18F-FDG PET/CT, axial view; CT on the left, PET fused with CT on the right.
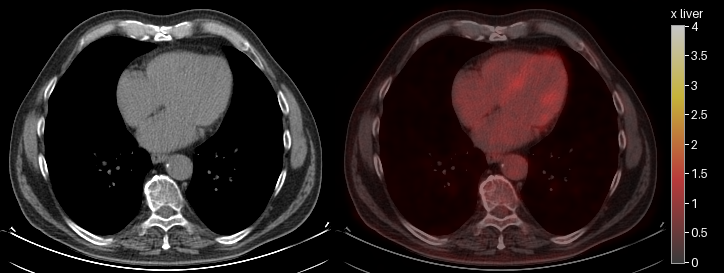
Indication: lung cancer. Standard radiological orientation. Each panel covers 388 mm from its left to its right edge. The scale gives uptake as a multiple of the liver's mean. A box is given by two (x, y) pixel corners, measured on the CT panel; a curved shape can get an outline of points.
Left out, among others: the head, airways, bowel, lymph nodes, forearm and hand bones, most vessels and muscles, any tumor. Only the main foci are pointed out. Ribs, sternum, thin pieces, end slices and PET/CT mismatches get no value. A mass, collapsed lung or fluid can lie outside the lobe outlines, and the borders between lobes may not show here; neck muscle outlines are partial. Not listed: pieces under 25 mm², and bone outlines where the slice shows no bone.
Chest.
The left lower lobe is at (186, 114)-(283, 233), mean uptake 0.2 times the liver's. Right lower lobe, (45, 131)-(151, 233), mean uptake 0.2 times the liver's. The right middle lobe is at (45, 37)-(153, 151), mean uptake 0.2 times the liver's. Left upper lobe, (211, 46)-(280, 140), mean uptake 0.1 times the liver's. Myocardium outline (209, 56) (220, 57) (229, 64) (233, 87) (223, 116) (212, 128) (201, 132) (198, 129) (215, 112) (224, 92) (224, 74) (217, 64) (208, 63) (203, 66) (184, 94) (164, 105) (162, 101) (193, 64): mean uptake 0.9 times the liver's. The left atrium is at (138, 112)-(196, 151), mean uptake 0.7 times the liver's. Right atrium, (114, 74)-(159, 130), mean uptake 0.7 times the liver's. Left ventricle, (164, 64)-(224, 128), mean uptake 0.8 times the liver's. Right ventricle, (136, 50)-(203, 101), mean uptake 0.7 times the liver's. Aorta, (166, 154)-(193, 180), mean uptake 0.7 times the liver's. Left deep back muscles, (171, 230)-(205, 247), mean uptake 0.2 times the liver's. Right deep back muscles (126, 229)-(161, 249): mean uptake 0.2 times the liver's. Sternum: (153, 27)-(171, 40). The vertebrae (parts of two levels) are at (145, 176)-(181, 211) and (139, 214)-(192, 234) and (162, 235)-(168, 248), mean uptake 0.6 times the liver's. Right ribs at (44, 81)-(54, 98) and (38, 118)-(43, 135) and (39, 156)-(47, 178) and outline (71, 223) (93, 236) (105, 240) (110, 239) (111, 242) (98, 244) (89, 241) (76, 232) (70, 226) (69, 224). Left ribs at (247, 51)-(262, 68) and (278, 93)-(286, 112) and (284, 132)-(289, 148) and (275, 171)-(285, 195) and (216, 229)-(248, 243).